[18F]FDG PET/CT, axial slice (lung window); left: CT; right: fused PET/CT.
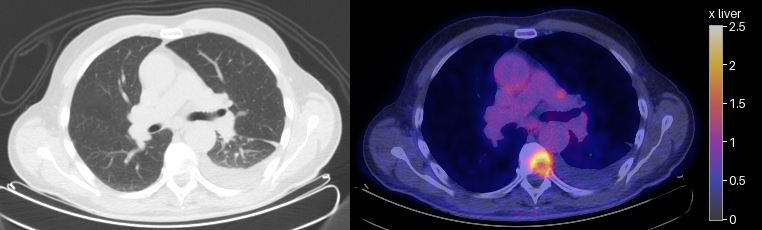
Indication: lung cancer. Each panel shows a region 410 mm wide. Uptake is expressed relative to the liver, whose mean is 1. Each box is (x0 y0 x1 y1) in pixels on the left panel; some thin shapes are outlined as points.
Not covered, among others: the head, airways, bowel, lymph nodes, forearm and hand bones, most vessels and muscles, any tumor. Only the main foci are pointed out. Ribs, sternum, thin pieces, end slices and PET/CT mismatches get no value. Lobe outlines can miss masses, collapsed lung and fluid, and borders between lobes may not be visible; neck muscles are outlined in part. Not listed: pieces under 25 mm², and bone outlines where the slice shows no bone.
Thoracic level.
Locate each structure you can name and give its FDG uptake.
[{"structure": "lower lobe of the right lung", "location": "(73 129 172 192)", "uptake": "about 0.3 x liver"}, {"structure": "middle lobe of the right lung", "location": "(78 104 131 137)"}, {"structure": "upper lobe of the left lung", "location": "(166 33 285 142)", "uptake": "about 0.2 x liver"}, {"structure": "upper lobe of the right lung", "location": "(68 35 162 142)", "uptake": "about 0.2 x liver"}, {"structure": "aorta", "location": "(141 54 174 87) and (184 122 214 151)", "uptake": "about 0.8 x liver"}, {"structure": "pulmonary artery", "location": "outline 184,71 196,76 206,103 199,104 187,98 167,117 139,128 138,118 157,105 and (222 118 231 130)", "uptake": "about 0.8 x liver"}, {"structure": "left paraspinal muscles", "location": "(186 190 214 205)", "uptake": "about 0.4 x liver"}, {"structure": "right paraspinal muscles", "location": "(150 191 177 207)", "uptake": "about 0.4 x liver"}, {"structure": "left scapula", "location": "outline 312,116 316,116 318,120 309,132 305,143 272,181 273,175 305,141 308,120"}, {"structure": "right scapula", "location": "outline 41,147 49,150 57,166 63,172 74,175 97,190 98,194 64,175 49,159 37,152"}, {"structure": "sternum", "location": "(160 29 182 38)"}, {"structure": "vertebrae (parts of two levels)", "location": "(167 149 194 175) and (187 179 195 186) and (168 180 176 187) and (169 184 195 201)"}, {"structure": "right ribs", "location": "(77 52 99 78) and (61 109 68 127) and (65 142 74 157) and (78 165 93 183) and outline 163,169 166,171 167,179 154,192 142,197 130,198 129,194 146,190 156,184 163,176"}, {"structure": "left ribs", "location": "(258 52 278 73) and (284 100 292 118) and (281 130 289 147) and (263 159 278 181) and outline 195,169 206,181 216,187 241,192 233,195 220,195 213,192 194,177 193,172"}]
A focus of increased uptake lies at the edge of the spine, at (178 150 198 176); up to 2.3 x liver. Uptake next to a vertebra can come from degenerative change or muscle, though infection, inflammation or a tumor can look alike.